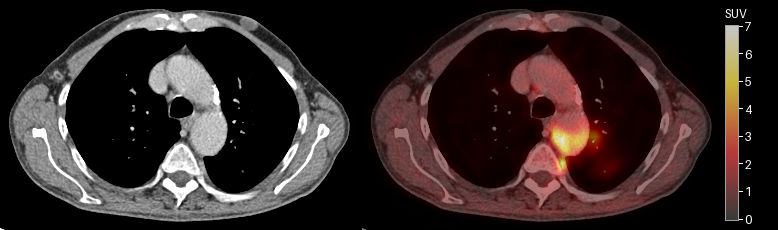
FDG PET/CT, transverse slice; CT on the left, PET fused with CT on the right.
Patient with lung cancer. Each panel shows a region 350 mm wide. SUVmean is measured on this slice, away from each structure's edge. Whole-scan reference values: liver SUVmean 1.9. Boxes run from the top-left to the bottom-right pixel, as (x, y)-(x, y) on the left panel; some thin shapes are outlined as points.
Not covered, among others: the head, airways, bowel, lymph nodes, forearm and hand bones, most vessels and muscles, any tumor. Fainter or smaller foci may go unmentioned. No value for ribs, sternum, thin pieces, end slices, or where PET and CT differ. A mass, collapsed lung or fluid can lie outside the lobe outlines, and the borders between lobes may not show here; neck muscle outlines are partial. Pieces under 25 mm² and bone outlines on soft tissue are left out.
Thoracic level.
[{"structure": "lower lobe of the left lung", "location": "(226, 189)-(237, 192)"}, {"structure": "upper lobe of the left lung", "location": "(183, 29)-(297, 190)", "uptake": "mean SUV 0.5, well below the liver"}, {"structure": "upper lobe of the right lung", "location": "(66, 29)-(183, 185)", "uptake": "mean SUV 0.3, well below the liver"}, {"structure": "aorta", "location": "(167, 56)-(215, 105) and (190, 109)-(226, 155)", "uptake": "mean SUV 1.6 outside the focus, below the liver"}, {"structure": "left paraspinal muscles", "location": "(184, 191)-(215, 212)", "uptake": "mean SUV 1.0"}, {"structure": "right paraspinal muscles", "location": "(144, 189)-(174, 208)", "uptake": "mean SUV 0.8"}, {"structure": "left scapula", "location": "outline (320, 124) (327, 127) (328, 133) (315, 144) (306, 164) (276, 193) (276, 187) (293, 175) (306, 160) (317, 137)"}, {"structure": "right scapula", "location": "outline (34, 128) (45, 130) (50, 154) (55, 164) (97, 202) (81, 200) (80, 187) (53, 165) (48, 156) (45, 141) (33, 135)"}, {"structure": "sternum", "location": "(159, 15)-(195, 30)"}, {"structure": "vertebrae (parts of two levels)", "location": "(163, 145)-(199, 173) and (163, 180)-(197, 204) and (187, 180)-(195, 184)", "uptake": "mean SUV 1.6"}, {"structure": "right ribs", "location": "(59, 85)-(68, 104) and (59, 119)-(66, 139) and (72, 149)-(92, 179) and (147, 168)-(163, 186)"}, {"structure": "left ribs", "location": "(278, 68)-(296, 88) and (298, 114)-(305, 133) and (281, 145)-(297, 172) and (197, 173)-(248, 200)"}]
There is a focus of increased uptake in the aorta (SUV up to 6.7 here), at (190, 130)-(223, 152). There is a focus of increased uptake in the chest, left of the midline, next to the spine and the upper lobe of the left lung (SUV up to 6.0 here), at (195, 156)-(206, 172). A focus of increased uptake lies in the left lung field, in or next to the upper lobe of the left lung, at (227, 130)-(238, 147); SUV up to 4.2 here. Uptake next to a vertebra can come from degenerative change or muscle, though infection, inflammation or a tumor can look alike.